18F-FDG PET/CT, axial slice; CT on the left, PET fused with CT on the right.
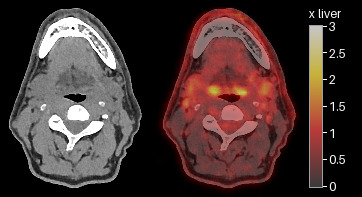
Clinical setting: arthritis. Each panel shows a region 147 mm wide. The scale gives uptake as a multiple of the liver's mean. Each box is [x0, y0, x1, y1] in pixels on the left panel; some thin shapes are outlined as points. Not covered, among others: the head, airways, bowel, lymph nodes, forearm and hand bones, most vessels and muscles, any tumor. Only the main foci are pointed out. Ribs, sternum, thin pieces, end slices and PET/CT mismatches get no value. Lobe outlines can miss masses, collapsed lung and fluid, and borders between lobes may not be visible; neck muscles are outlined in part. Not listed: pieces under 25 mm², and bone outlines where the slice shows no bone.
Level of the middle cervical spine.
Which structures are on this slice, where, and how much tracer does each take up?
Cervical vertebrae (parts of two levels): [69, 104, 87, 120] and [48, 115, 61, 126] and outline 59,124 62,124 74,136 79,135 91,124 101,124 102,126 98,132 77,138 70,151 66,151 66,145 69,143 68,136 58,129 51,128
Focal uptake at the level of the middle of the neck, near the midline, in front of the spine, at [79, 85, 93, 96]: peak uptake 2.6 times the liver's mean. There is a focus of increased uptake at the level of the middle of the neck, right of the midline, in front of the spine (peak uptake 2.3 times the liver's mean), at [53, 85, 66, 95]. A focus of increased uptake lies at the level of the middle of the neck, left of the midline, in front of the spine, at [106, 83, 114, 94]; peak uptake 1.7 times the liver's mean. Focal uptake at the level of the middle of the neck, right of the midline, in front of the spine, at [34, 83, 38, 92]: peak uptake 1.6 times the liver's mean.